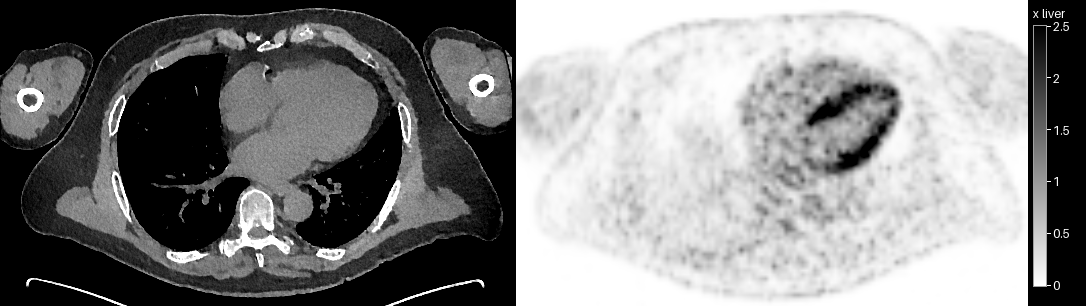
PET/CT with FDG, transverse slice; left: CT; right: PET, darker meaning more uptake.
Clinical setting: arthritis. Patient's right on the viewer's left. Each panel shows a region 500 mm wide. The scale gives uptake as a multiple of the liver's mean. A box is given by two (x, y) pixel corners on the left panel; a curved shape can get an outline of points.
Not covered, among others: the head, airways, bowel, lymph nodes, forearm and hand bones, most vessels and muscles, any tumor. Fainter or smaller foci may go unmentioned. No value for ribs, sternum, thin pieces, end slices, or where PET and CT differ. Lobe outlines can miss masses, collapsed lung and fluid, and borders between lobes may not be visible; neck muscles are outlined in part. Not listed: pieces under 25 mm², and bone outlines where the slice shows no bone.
Chest.
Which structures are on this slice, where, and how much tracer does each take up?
Left lower lobe (296, 170)-(390, 247): mean uptake 0.4 times the liver's. Right lower lobe, (118, 147)-(248, 250), mean uptake 0.3 times the liver's. The right middle lobe is at (116, 53)-(225, 161), mean uptake 0.1 times the liver's. Left upper lobe (332, 110)-(401, 187): mean uptake 0.2 times the liver's. Myocardium, outline (348, 74) (373, 86) (377, 94) (376, 116) (367, 135) (348, 155) (336, 161) (321, 162) (314, 156) (330, 153) (360, 127) (369, 107) (365, 91) (356, 85) (341, 85) (310, 110) (284, 113) (284, 109) (310, 96) (328, 80), mean uptake 1.9 times the liver's. Left atrium (235, 131)-(313, 181): mean uptake 0.9 times the liver's. Right atrium, (220, 69)-(274, 133), mean uptake 0.7 times the liver's. Left ventricle (280, 86)-(368, 155): mean uptake 1.3 times the liver's. The right ventricle is at (264, 60)-(350, 110), mean uptake 0.9 times the liver's. Aorta, (284, 190)-(312, 221), mean uptake 0.9 times the liver's. The left deep back muscles are at (264, 248)-(314, 269), mean uptake 0.4 times the liver's. Right deep back muscles, (203, 250)-(253, 272), mean uptake 0.3 times the liver's. Left humerus (470, 73)-(495, 95): mean uptake 0.2 times the liver's. Right humerus, (17, 87)-(42, 111), mean uptake 0.3 times the liver's. Sternum at (258, 41)-(280, 50). Vertebrae (parts of two levels), (239, 190)-(274, 230) and (226, 236)-(283, 255) and (258, 254)-(263, 266), mean uptake 0.7 times the liver's. Right ribs: (109, 96)-(125, 135) and outline (114, 173) (119, 176) (128, 203) (128, 215) (131, 221) (124, 215) (115, 195) (114, 183) (112, 182) and (220, 241)-(227, 249) and (167, 251)-(207, 262). Left ribs at (363, 54)-(376, 67) and (398, 103)-(410, 142) and outline (397, 180) (399, 187) (391, 209) (384, 221) (372, 232) (378, 224) (378, 216) (388, 198) (389, 191) and (316, 249)-(344, 259).